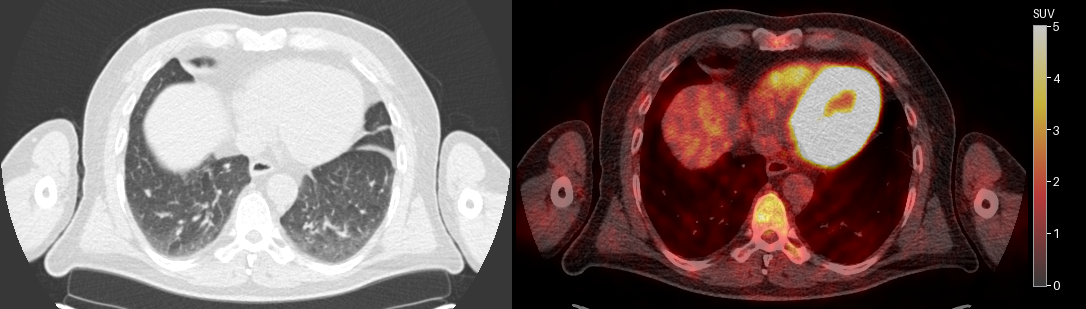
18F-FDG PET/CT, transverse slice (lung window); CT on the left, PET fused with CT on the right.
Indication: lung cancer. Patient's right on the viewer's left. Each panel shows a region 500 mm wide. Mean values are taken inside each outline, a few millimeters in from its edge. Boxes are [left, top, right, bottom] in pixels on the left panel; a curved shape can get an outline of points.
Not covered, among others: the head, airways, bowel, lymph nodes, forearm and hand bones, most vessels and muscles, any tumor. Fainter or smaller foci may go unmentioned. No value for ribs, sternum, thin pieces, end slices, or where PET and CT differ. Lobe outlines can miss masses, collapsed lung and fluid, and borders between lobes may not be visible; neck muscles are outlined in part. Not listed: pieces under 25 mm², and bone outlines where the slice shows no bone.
Lower chest and upper abdomen.
Liver, [146, 87, 225, 164], mean SUV 1.9. Lower lobe of the left lung, [280, 148, 394, 263], mean SUV 0.7. The lower lobe of the right lung is at [124, 127, 250, 257], mean SUV 0.7. Middle lobe of the right lung, outline 174,57 193,76 193,83 166,87 146,111 143,126 129,133 129,119 144,87 and [189, 56, 216, 67], mean SUV 0.6. The upper lobe of the left lung is at [349, 102, 394, 153], mean SUV 0.2. The heart muscle is at outline 334,70 351,74 362,88 364,106 359,124 348,143 333,157 320,161 300,160 281,140 278,121 309,79, above the display maximum of SUV 5. The right atrium is at [232, 96, 274, 146], mean SUV 1.2. Left ventricle, [286, 79, 353, 150], above the display maximum of SUV 5. The right ventricle is at [246, 59, 333, 123], mean SUV 2.9. The aorta is at [268, 174, 297, 204], mean SUV 1.4. IVC: [237, 133, 263, 155]. The left paraspinal muscles are at [254, 255, 302, 283], mean SUV 0.8. The right paraspinal muscles are at [197, 255, 245, 281], mean SUV 1.0. The left humerus is at [458, 188, 481, 218], mean SUV 0.9. The right humerus is at [35, 176, 56, 208], mean SUV 0.7. Sternum: [243, 30, 279, 50]. Vertebrae (parts of two levels), [220, 194, 287, 263] and [248, 255, 256, 264], mean SUV 2.8. The right ribs are at [143, 62, 159, 80] and [123, 96, 134, 113] and [115, 130, 125, 153] and [118, 176, 125, 212] and outline 147,251 153,251 155,255 167,261 183,262 194,259 193,261 196,264 183,269 169,269 157,263. Left ribs: [355, 61, 376, 81] and [389, 105, 400, 126] and [397, 145, 405, 173] and [386, 188, 399, 226] and [273, 229, 280, 239] and outline 283,245 288,246 305,262 328,267 345,264 358,258 359,260 342,272 326,274 301,263 296,258 290,259.